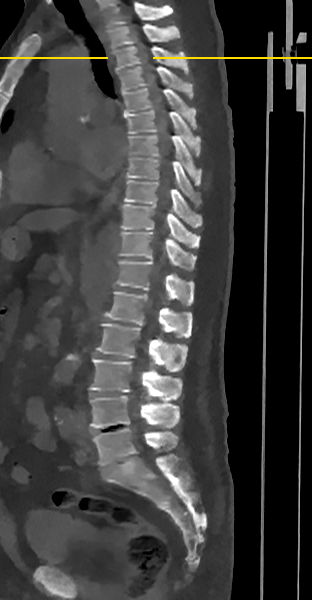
The yellow line on this side view shows where the following axial slice lies.
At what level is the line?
The slice is at T3.
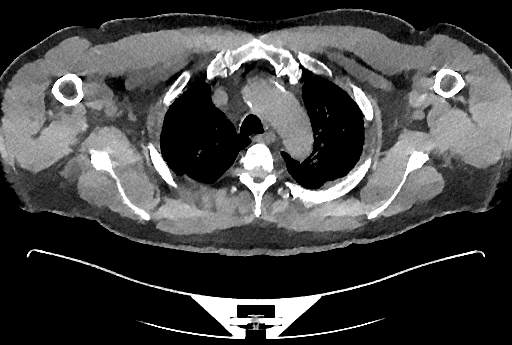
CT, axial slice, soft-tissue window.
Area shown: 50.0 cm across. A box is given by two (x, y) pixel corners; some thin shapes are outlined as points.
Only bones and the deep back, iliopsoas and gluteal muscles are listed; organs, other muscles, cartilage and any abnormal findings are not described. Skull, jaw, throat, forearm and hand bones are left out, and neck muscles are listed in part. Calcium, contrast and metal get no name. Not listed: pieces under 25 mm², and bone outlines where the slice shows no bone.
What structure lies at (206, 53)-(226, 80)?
Right rib 1.
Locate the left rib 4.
Outline (368, 161) (367, 169) (357, 183) (330, 200) (319, 203) (306, 200) (294, 195) (287, 184) (309, 191) (325, 191) (347, 181).
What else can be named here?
Left rib 1: (280, 54)-(302, 82)
Left rib 3: (354, 87)-(373, 120)
Part of T4: (278, 188)-(288, 197)
Left paraspinal muscles: (263, 190)-(297, 218)
Right scapula: outline (93, 152) (102, 152) (108, 156) (112, 172) (123, 194) (130, 204) (143, 210) (148, 218) (141, 217) (130, 208) (111, 175) (93, 168) (90, 160)
T3: (243, 144)-(273, 170) and outline (241, 174) (244, 178) (251, 178) (255, 184) (260, 184) (264, 179) (274, 178) (273, 183) (266, 187) (260, 196) (259, 215) (255, 215) (257, 207) (254, 193) (240, 180)
Left rib 2: (298, 53)-(331, 75)
Right humerus: (52, 73)-(82, 105)
Right rib 2: (163, 73)-(188, 104)
Sternum: (225, 39)-(286, 73)
Right paraspinal muscles: (215, 188)-(253, 217)
Right rib 3: outline (149, 147) (153, 148) (159, 154) (163, 164) (170, 173) (171, 180) (176, 184) (176, 186) (167, 183) (164, 180) (163, 176) (152, 160) (151, 148)
Left scapula: outline (414, 152) (427, 155) (426, 163) (407, 176) (400, 191) (383, 211) (370, 218) (370, 213) (386, 204) (401, 185)
Left humerus: (434, 67)-(464, 97)